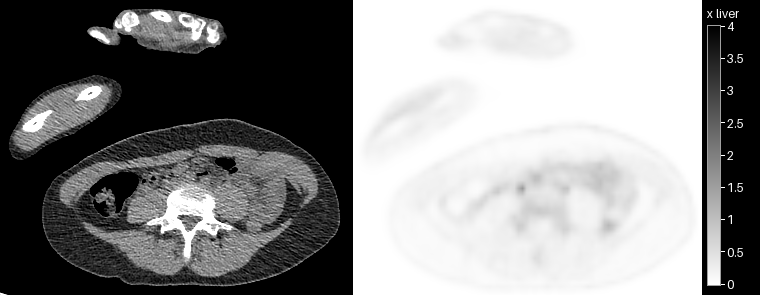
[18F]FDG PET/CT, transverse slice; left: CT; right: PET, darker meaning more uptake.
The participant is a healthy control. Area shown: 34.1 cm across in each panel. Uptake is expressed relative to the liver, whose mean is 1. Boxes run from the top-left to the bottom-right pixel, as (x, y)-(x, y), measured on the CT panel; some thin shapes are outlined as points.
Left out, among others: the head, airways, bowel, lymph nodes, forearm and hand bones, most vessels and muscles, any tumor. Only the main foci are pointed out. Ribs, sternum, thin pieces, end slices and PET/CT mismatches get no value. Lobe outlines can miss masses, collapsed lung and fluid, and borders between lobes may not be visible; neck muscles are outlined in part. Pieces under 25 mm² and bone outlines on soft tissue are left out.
Abdomen.
Left common iliac artery: (202, 177)-(208, 184). Right common iliac artery at (185, 172)-(195, 179). Left deep back muscles (194, 234)-(255, 274): mean uptake 0.2 times the liver's. Right deep back muscles, (122, 231)-(182, 271), mean uptake 0.2 times the liver's. The left psoas is at (216, 183)-(245, 219), mean uptake 0.2 times the liver's. Right psoas (128, 188)-(165, 221): mean uptake 0.2 times the liver's. The vertebra is at outline (177, 189) (197, 200) (210, 195) (213, 200) (211, 214) (217, 222) (230, 226) (219, 228) (216, 233) (197, 228) (191, 237) (187, 256) (186, 240) (179, 228) (162, 231) (161, 225) (148, 224) (166, 213) (168, 197), mean uptake 0.7 times the liver's.